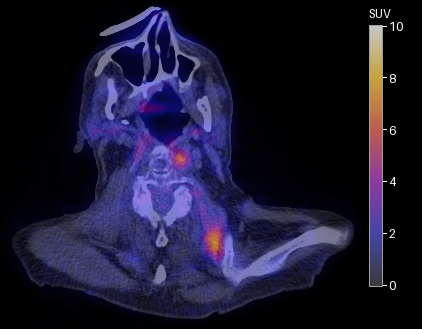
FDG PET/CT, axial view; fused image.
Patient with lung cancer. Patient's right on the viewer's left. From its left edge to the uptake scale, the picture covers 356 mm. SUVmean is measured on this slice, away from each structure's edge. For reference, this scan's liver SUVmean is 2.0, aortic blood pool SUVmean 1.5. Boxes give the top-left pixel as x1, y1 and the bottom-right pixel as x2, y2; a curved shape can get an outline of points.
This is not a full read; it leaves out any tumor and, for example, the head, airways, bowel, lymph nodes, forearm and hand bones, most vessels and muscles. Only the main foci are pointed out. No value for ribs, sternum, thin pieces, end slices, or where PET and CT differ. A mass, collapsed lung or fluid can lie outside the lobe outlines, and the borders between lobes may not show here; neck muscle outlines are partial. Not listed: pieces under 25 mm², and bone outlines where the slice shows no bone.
Level of the middle cervical spine.
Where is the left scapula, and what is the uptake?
Outline 320,227 336,230 339,239 298,248 276,268 247,274 237,281 226,273 224,264 228,242 232,248 232,268 244,270 256,259; mean SUV 1.3.
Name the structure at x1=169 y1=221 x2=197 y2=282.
Left paraspinal muscles (part), mean SUV 1.0.
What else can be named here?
Right paraspinal muscles (part): x1=125 y1=220 x2=151 y2=268; mean SUV 1.2
Vertebrae (parts of 7 levels): x1=154 y1=146 x2=167 y2=151 and x1=149 y1=151 x2=171 y2=171 and x1=137 y1=167 x2=188 y2=185 and x1=134 y1=181 x2=150 y2=200 and x1=174 y1=186 x2=190 y2=199 and x1=132 y1=197 x2=191 y2=227 and x1=157 y1=229 x2=167 y2=247 and x1=155 y1=266 x2=165 y2=282; mean SUV 2.1
There is a focus of increased uptake at the level of the middle of the neck, left of the midline, next to the left scapula (SUV up to 7.6 here), at x1=202 y1=218 x2=225 y2=262. A focus of increased uptake lies at the level of the middle of the neck, left of the midline, next to the spine, at x1=166 y1=138 x2=190 y2=169; SUV up to 6.4 here. Focal uptake at the level of the middle of the neck, right of the midline, in front of the spine, at x1=137 y1=102 x2=163 y2=112: SUV up to 4.0 here. A focus of increased uptake lies at the level of the middle of the neck, right of the midline, beside the spine, at x1=134 y1=135 x2=153 y2=160; SUV up to 3.5 here. Focal uptake at the level of the middle of the neck, left of the midline, in front of the spine, at x1=190 y1=129 x2=200 y2=135: SUV up to 3.3 here.